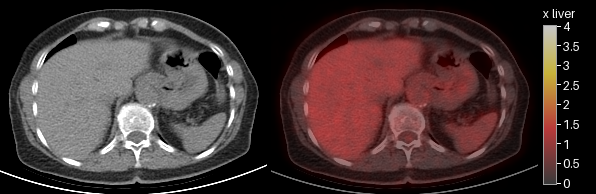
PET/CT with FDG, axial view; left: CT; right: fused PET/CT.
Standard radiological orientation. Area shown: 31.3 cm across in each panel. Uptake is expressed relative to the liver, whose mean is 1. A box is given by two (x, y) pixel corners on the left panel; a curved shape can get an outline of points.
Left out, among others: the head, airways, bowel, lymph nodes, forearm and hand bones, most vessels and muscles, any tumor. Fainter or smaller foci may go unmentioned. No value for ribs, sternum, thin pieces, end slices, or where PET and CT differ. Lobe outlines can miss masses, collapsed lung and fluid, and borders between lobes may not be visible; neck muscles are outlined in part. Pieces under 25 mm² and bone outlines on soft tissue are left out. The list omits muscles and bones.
Abdomen.
| Structure | Location | Uptake |
|---|---|---|
| liver | (38, 40)-(149, 159) | here 1.0 times the whole liver's mean |
| right middle lobe | (49, 36)-(75, 54) | - |
| spleen | (176, 113)-(226, 151) | mean uptake 0.7 times the liver's |
| stomach | (157, 46)-(207, 109) | mean uptake 0.7 times the liver's |
| aorta | (136, 85)-(158, 107) | mean uptake 0.7 times the liver's |
| inferior vena cava | (104, 91)-(117, 101) | - |